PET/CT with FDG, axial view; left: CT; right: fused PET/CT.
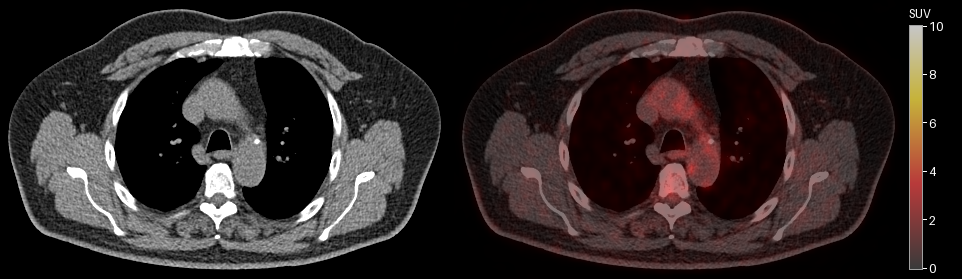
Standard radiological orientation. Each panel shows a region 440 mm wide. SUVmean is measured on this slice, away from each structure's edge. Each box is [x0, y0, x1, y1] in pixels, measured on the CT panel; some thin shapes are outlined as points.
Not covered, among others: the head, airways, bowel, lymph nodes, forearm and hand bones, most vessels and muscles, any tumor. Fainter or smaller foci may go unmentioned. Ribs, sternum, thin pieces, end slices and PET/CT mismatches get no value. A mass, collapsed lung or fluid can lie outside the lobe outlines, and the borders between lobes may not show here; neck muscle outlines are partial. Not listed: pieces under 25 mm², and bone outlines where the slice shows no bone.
The slice passes through the chest.
Outlined structures:
- Left lower lobe: [243, 185, 303, 218]; SUVmean about 0.6
- Left upper lobe: [257, 59, 331, 206]; SUVmean about 0.6
- Right upper lobe: [115, 59, 219, 209]; SUVmean about 0.6
- Aorta: [233, 136, 265, 186] and [201, 80, 240, 119]; SUVmean about 1.8
- Left deep back muscles: [223, 216, 256, 239]; SUVmean about 0.6
- Right deep back muscles: [178, 214, 212, 238]; SUVmean about 0.9
- Left scapula: outline 364,172 372,172 373,175 358,185 356,197 350,208 329,230 327,236 321,239 320,236 324,230 350,204 355,193 356,178
- Right scapula: outline 69,167 80,168 84,171 90,197 111,216 121,233 116,233 109,218 92,204 86,194 83,180 71,176 67,171
- Sternum: [212, 37, 254, 55]
- Vertebra: [206, 163, 234, 196] and [201, 202, 236, 227]; SUVmean about 2.0
- Right ribs: [113, 91, 126, 124] and [106, 142, 114, 169] and [115, 183, 135, 209]
- Left ribs: [327, 93, 340, 135] and [330, 151, 339, 181] and [297, 199, 322, 221]